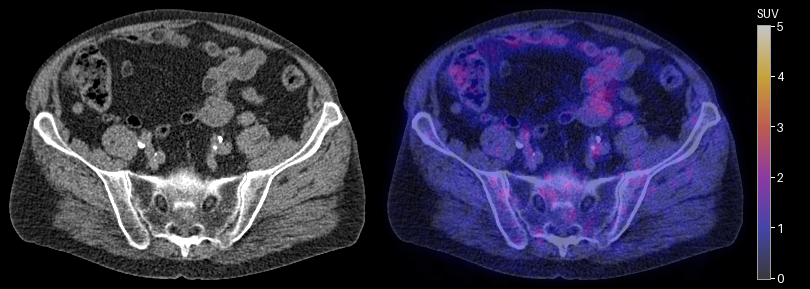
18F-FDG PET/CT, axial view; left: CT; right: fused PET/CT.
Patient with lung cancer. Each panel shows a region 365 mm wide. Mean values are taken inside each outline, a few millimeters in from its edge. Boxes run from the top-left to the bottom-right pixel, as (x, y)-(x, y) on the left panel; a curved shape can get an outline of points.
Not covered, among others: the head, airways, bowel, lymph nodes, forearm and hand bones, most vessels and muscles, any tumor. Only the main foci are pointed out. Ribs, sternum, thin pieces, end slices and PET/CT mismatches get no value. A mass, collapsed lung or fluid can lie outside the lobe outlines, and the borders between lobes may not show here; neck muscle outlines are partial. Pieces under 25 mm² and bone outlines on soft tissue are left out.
The slice passes through the pelvis.
| Structure | Location | Uptake |
|---|---|---|
| left iliac artery | (239, 112)-(255, 124) | - |
| right iliac artery | (137, 132)-(150, 147) | - |
| left iliac vein | (216, 140)-(232, 155) | - |
| right iliac vein | (145, 145)-(156, 159) | - |
| left deep back muscles | (193, 246)-(213, 258) | - |
| right deep back muscles | (153, 239)-(178, 256) | SUVmean about 0.9 |
| left gluteus maximus | (234, 200)-(336, 259) | SUVmean about 0.7 |
| right gluteus maximus | (54, 197)-(124, 253) | SUVmean about 0.7 |
| left gluteus medius | outline (336, 136) (344, 137) (347, 145) (346, 164) (338, 182) (326, 192) (291, 202) (276, 212) (263, 212) (266, 200) (283, 180) (315, 163) | SUVmean about 0.9 |
| right gluteus medius | (34, 142)-(108, 208) | SUVmean about 0.8 |
| left gluteus minimus | outline (320, 148) (322, 148) (322, 153) (315, 161) (295, 173) (282, 176) (285, 169) (312, 156) | - |
| left iliopsoas | (236, 111)-(319, 168) | SUVmean about 0.9 |
| right iliopsoas | (63, 126)-(136, 168) | SUVmean about 0.9 |
| left ilium | outline (325, 102) (338, 106) (341, 121) (327, 129) (312, 155) (283, 168) (273, 177) (249, 227) (230, 244) (228, 237) (239, 219) (237, 209) (243, 177) (248, 172) (282, 162) (306, 145) (316, 131) | SUVmean about 1.1 |
| right ilium | outline (42, 111) (52, 114) (65, 144) (80, 156) (106, 171) (125, 172) (130, 204) (144, 229) (141, 231) (141, 238) (147, 242) (144, 248) (130, 244) (126, 238) (105, 183) (96, 172) (42, 138) (34, 127) (34, 120) | SUVmean about 1.1 |
| sacrum | (126, 171)-(242, 256) | SUVmean about 1.1 |